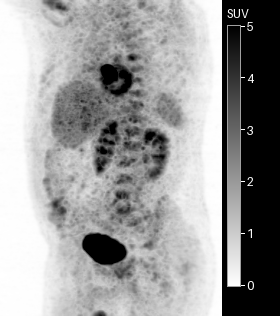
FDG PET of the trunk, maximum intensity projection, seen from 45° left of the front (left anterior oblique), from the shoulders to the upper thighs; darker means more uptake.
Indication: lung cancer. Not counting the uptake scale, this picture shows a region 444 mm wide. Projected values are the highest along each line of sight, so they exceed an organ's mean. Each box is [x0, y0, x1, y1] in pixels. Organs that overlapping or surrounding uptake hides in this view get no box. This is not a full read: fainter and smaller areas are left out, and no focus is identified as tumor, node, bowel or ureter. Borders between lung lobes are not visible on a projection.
Organs that stand out:
Liver: [48, 79, 124, 151]; projected value about SUV 2.7
Spleen: [137, 89, 185, 132]; projected value about SUV 2.1
Right kidney: [90, 116, 123, 180]; peak above SUV 5, the top of the scale
Left kidney: [137, 126, 173, 186]; peak above SUV 5, the top of the scale
Urinary bladder: [81, 233, 129, 270]; peak above SUV 5, the top of the scale
Focal uptake in the chest, right of the midline, at [97, 63, 118, 84]: peak above SUV 5, the top of the scale. A focus of increased uptake lies over the spine, at [128, 54, 135, 60]; peak above SUV 5, the top of the scale. A focus of increased uptake lies in the right arm or shoulder, at [44, 0, 68, 10]; peak SUV 4.2 in this picture. There is a focus of increased uptake in the chest, near the midline (peak SUV 3.9 in this picture), at [112, 53, 122, 63].